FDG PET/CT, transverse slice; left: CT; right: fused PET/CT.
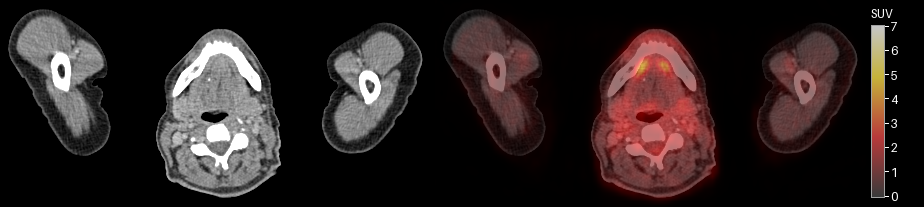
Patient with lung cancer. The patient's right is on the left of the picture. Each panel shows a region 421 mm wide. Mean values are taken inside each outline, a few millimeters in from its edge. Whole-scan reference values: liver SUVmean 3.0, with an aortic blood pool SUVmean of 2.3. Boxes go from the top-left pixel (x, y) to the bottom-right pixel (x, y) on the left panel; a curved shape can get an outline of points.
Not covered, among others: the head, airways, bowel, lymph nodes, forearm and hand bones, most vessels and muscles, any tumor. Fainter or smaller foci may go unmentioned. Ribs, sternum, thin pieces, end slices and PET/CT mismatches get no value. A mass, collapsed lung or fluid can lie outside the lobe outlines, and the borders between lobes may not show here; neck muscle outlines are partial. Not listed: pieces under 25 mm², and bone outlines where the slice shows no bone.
Level of the middle cervical spine.
Left humerus (359, 70) to (379, 104): SUVmean 0.9. Right humerus, (51, 51) to (70, 91), SUVmean 0.9. The cervical vertebrae (parts of two levels) are at (207, 124) to (227, 140) and (233, 134) to (247, 140) and outline (242, 140) (247, 140) (246, 146) (234, 148) (227, 155) (226, 168) (223, 168) (221, 163) (216, 165) (216, 158) (210, 154) (197, 154) (191, 148) (194, 144) (204, 144) (208, 151) (222, 157) (233, 141).